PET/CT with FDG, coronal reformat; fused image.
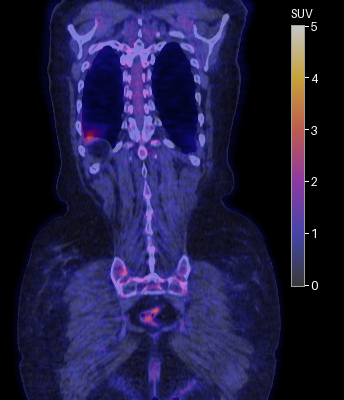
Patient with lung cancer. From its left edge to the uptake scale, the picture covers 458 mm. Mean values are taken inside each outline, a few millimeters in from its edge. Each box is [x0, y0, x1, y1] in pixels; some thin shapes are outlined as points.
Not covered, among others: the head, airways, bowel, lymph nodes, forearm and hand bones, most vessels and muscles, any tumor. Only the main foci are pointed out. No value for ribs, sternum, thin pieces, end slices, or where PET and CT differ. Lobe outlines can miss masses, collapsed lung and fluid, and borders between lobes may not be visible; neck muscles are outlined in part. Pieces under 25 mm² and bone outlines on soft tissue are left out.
The plane lies in the back part of the trunk.
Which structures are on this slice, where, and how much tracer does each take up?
| Structure | Location | Uptake |
|---|---|---|
| liver | [89, 139, 93, 141] | - |
| left lower lobe | [151, 44, 195, 148] | SUVmean 0.5 |
| right lower lobe | [82, 47, 122, 143] | SUVmean 0.6 |
| left deep back muscles | [147, 147, 194, 274] and [142, 16, 162, 45] | SUVmean 0.8 |
| right deep back muscles | [96, 151, 147, 274] and [120, 18, 136, 45] | SUVmean 0.7 |
| left gluteus maximus | [172, 263, 243, 388] | SUVmean 0.6 |
| right gluteus maximus | [62, 260, 130, 399] | SUVmean 0.7 |
| left ilium | [177, 254, 189, 278] | SUVmean 1.2 |
| right ilium | [110, 256, 125, 292] | SUVmean 1.5 |
| sacrum | [119, 265, 163, 295] and [167, 275, 183, 295] | SUVmean 1.2 |
| left scapula | outline 225,14 227,18 221,28 220,36 212,46 207,58 207,67 204,69 208,46 205,41 194,36 194,26 200,37 210,39 218,31 | - |
| right scapula | outline 95,23 96,25 90,38 81,44 81,53 80,57 78,57 79,47 76,40 68,31 68,26 71,25 77,35 85,35 93,29 | - |
| vertebrae (parts of 16 levels) | [137, 19, 141, 25] and [138, 30, 140, 36] and [155, 33, 158, 36] and [134, 39, 143, 48] and [120, 44, 155, 59] and [125, 58, 132, 66] and [141, 58, 147, 67] and [142, 74, 144, 81] and [128, 75, 130, 83] and [143, 89, 145, 97] and [128, 91, 130, 99] and [144, 105, 147, 113] and [130, 107, 132, 113] and [142, 118, 154, 141] and [128, 119, 138, 141] and [150, 140, 159, 146] and [123, 144, 131, 148] and [137, 146, 146, 159] and [141, 163, 146, 176] and [143, 182, 149, 197] and [146, 198, 151, 215] and [145, 216, 152, 234] and [147, 237, 153, 250] and [148, 249, 153, 260] | SUVmean 1.4 |
| right ribs | [89, 40, 121, 53] and [120, 54, 124, 64] and [81, 61, 88, 71] and [122, 70, 126, 81] and [78, 81, 82, 92] and [123, 86, 127, 97] and [76, 102, 80, 113] and [124, 102, 127, 111] and [75, 121, 80, 134] and [122, 121, 126, 127] and [114, 142, 121, 152] and [78, 146, 83, 155] and [89, 165, 97, 173] | - |
| left ribs | [169, 32, 183, 38] and [155, 42, 163, 50] and [181, 44, 193, 52] and [149, 54, 154, 64] and [191, 60, 198, 67] and [146, 68, 150, 80] and [194, 75, 199, 83] and [146, 86, 151, 95] and [196, 93, 199, 104] and [148, 100, 154, 110] and [199, 114, 202, 125] and [154, 118, 160, 125] and [199, 135, 204, 146] and [163, 139, 173, 146] and [191, 156, 199, 166] | - |